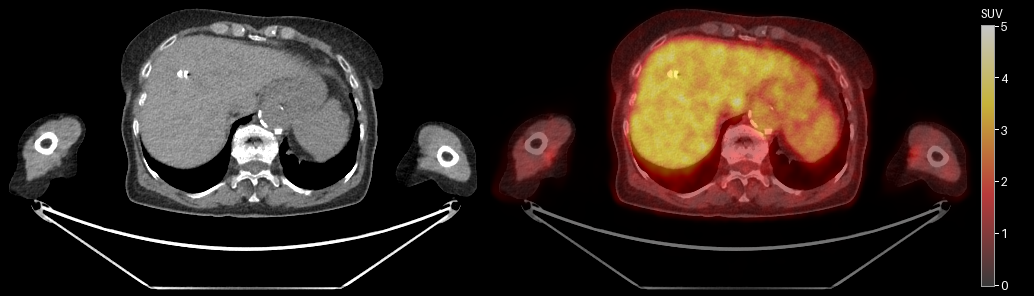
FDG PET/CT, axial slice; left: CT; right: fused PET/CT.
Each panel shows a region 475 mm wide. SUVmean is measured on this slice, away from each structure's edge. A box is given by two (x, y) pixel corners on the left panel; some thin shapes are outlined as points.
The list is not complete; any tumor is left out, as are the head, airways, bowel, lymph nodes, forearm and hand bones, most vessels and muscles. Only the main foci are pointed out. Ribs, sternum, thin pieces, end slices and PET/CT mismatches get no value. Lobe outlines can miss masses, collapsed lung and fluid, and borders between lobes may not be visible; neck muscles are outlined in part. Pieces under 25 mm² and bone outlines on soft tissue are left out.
Lower chest and upper abdomen.
The liver is at (141, 35)-(310, 168), SUVmean 3.3. The left lower lobe is at outline (356, 123) (358, 142) (354, 165) (344, 176) (321, 188) (305, 188) (288, 179) (279, 154) (284, 141) (287, 153) (298, 161) (323, 164) (344, 151) (355, 133), SUVmean 0.9. Right lower lobe outline (245, 117) (249, 119) (235, 127) (229, 140) (229, 159) (223, 176) (209, 188) (191, 193) (171, 185) (145, 159) (144, 152) (157, 164) (173, 169) (189, 170) (203, 166) (221, 153) (230, 137) (231, 127): SUVmean 1.5. The spleen is at (293, 101)-(347, 160), SUVmean 2.6. Stomach (271, 72)-(326, 116): SUVmean 2.7. Aorta (259, 101)-(287, 128): SUVmean 2.8. Inferior vena cava at (228, 103)-(237, 111). The left deep back muscles are at (259, 183)-(306, 205), SUVmean 1.0. The right deep back muscles are at (206, 184)-(249, 204), SUVmean 1.1. The left humerus is at (437, 146)-(457, 166), SUVmean 0.6. The right humerus is at (35, 132)-(57, 154), SUVmean 0.6. Vertebrae (parts of three levels), (236, 125)-(270, 137) and (232, 145)-(277, 164) and (232, 170)-(278, 187) and (249, 195)-(257, 201), SUVmean 1.5. Right ribs: (160, 37)-(175, 49) and (142, 64)-(150, 77) and (139, 94)-(145, 105) and (133, 120)-(137, 134) and (144, 160)-(157, 178) and (191, 184)-(221, 197). Left ribs at (339, 57)-(350, 71) and (350, 77)-(356, 88) and (355, 100)-(360, 110) and (360, 125)-(363, 138) and (345, 166)-(356, 181) and (283, 179)-(309, 193).